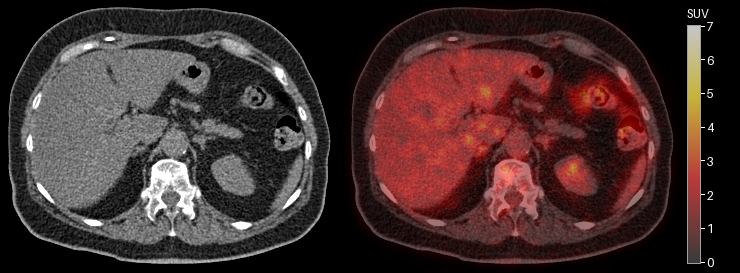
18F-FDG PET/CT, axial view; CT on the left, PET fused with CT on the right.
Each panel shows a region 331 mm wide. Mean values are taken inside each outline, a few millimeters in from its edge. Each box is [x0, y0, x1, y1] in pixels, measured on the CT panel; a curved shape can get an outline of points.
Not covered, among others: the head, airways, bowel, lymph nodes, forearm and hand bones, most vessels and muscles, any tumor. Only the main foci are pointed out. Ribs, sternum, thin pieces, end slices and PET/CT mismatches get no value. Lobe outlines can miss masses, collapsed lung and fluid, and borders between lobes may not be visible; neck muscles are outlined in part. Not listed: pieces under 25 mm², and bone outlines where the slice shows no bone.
Abdomen.
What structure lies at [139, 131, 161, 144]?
IVC.
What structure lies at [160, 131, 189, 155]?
Aorta, mean SUV 1.6, below the liver.
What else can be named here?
Left adrenal: [193, 134, 213, 149]
Right paraspinal muscles: [110, 214, 167, 241]; mean SUV 0.8
Left paraspinal muscles: [179, 213, 232, 243]; mean SUV 0.6
Spleen: outline 299,156 303,167 298,183 286,200 274,207 277,194 284,187 294,161
Portal or splenic vein: [116, 116, 130, 127] and [190, 117, 201, 129]
Right adrenal: [131, 145, 147, 156]
Left ribs: [276, 68, 286, 83] and [299, 107, 306, 118] and [307, 141, 310, 156] and [284, 188, 299, 207] and [233, 222, 250, 227]
Pancreas: [202, 119, 241, 138] and [180, 101, 199, 110]; mean SUV 1.0, below the liver
Right ribs: [33, 93, 41, 107] and [26, 134, 32, 150] and [37, 182, 52, 201] and [142, 191, 146, 198] and [83, 219, 99, 224]
Liver: [33, 48, 195, 207]; mean SUV 2.1
Stomach with its contents: [174, 61, 209, 93]; mean SUV 1.6, below the liver
Vertebra: [145, 159, 193, 220]; mean SUV 2.0
Left kidney: [211, 154, 255, 195]; mean SUV 2.2, similar to the liver